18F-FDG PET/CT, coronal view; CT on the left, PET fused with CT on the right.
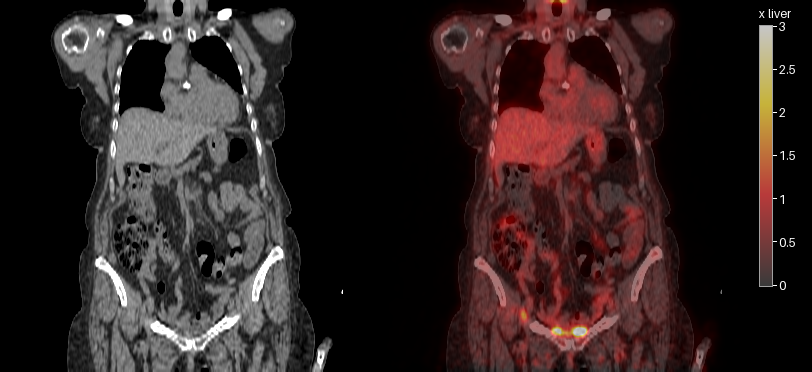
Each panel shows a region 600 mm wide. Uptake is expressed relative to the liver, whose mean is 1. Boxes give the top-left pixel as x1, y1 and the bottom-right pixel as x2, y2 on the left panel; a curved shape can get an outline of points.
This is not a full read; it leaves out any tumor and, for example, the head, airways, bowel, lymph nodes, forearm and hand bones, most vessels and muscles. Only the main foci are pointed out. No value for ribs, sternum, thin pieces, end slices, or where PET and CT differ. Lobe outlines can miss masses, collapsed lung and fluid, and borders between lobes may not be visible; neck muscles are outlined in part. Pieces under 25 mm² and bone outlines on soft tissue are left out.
The plane lies in the front part of the trunk.
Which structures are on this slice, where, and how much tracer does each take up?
The urinary bladder is at x1=171 y1=325 x2=211 y2=337, peak above 3 times the liver's mean, the top of the scale. Liver x1=115 y1=109 x2=217 y2=187: mean uptake on this slice 1.0 times the whole liver's mean. Right middle lobe, x1=120 y1=75 x2=164 y2=112, mean uptake 0.3 times the liver's. Left upper lobe, x1=190 y1=38 x2=241 y2=93, mean uptake 0.2 times the liver's. The right upper lobe is at x1=122 y1=41 x2=169 y2=77, mean uptake 0.2 times the liver's. Pancreas: x1=171 y1=159 x2=199 y2=177. The stomach is at x1=207 y1=131 x2=227 y2=171 and x1=165 y1=175 x2=170 y2=183, mean uptake 0.9 times the liver's. Left thyroid lobe: x1=177 y1=0 x2=190 y2=21. Right thyroid lobe at x1=165 y1=0 x2=176 y2=24. Myocardium, x1=201 y1=81 x2=239 y2=124, mean uptake 0.5 times the liver's. The right atrium is at x1=160 y1=78 x2=180 y2=115, mean uptake 0.7 times the liver's. Left ventricle, x1=210 y1=88 x2=234 y2=121, mean uptake 0.7 times the liver's. Right ventricle x1=177 y1=72 x2=211 y2=124: mean uptake 0.8 times the liver's. Aorta, x1=165 y1=44 x2=184 y2=77, mean uptake 0.8 times the liver's. The left external iliac or femoral artery is at x1=230 y1=294 x2=233 y2=302. Right external iliac or femoral artery at x1=146 y1=297 x2=150 y2=302. Left external iliac or femoral vein: x1=228 y1=300 x2=233 y2=312. The right external iliac or femoral vein is at x1=147 y1=300 x2=153 y2=315. Pulmonary artery: x1=190 y1=66 x2=203 y2=71. Left gluteus medius, x1=272 y1=263 x2=287 y2=308, mean uptake 0.3 times the liver's. Right gluteus medius at x1=94 y1=281 x2=106 y2=308. The left gluteus minimus is at x1=262 y1=269 x2=274 y2=312, mean uptake 0.3 times the liver's. Right gluteus minimus x1=101 y1=272 x2=117 y2=308: mean uptake 0.3 times the liver's. Left iliopsoas, x1=237 y1=272 x2=260 y2=333, mean uptake 0.3 times the liver's. The right iliopsoas is at x1=122 y1=281 x2=145 y2=337, mean uptake 0.5 times the liver's. Left pubic bone, outline 232,316 238,316 233,324 218,330 214,337 207,341 203,349 193,349 194,338 199,338 200,334 205,334 206,331 209,331 222,319 231,319, mean uptake 0.6 times the liver's. Left ilium outline 274,247 280,247 282,250 281,258 276,258 275,262 268,266 258,299 252,299 253,284: mean uptake 0.6 times the liver's. Right ilium outline 99,256 102,256 107,265 118,275 126,297 126,305 122,305 116,290 116,284 111,275 95,265: mean uptake 0.5 times the liver's. Right pubic bone outline 152,322 159,322 160,325 169,328 170,331 179,334 180,338 186,338 187,341 190,341 190,349 181,349 179,344 171,340 170,337 166,337 165,333 158,333 157,330 153,330 151,327: mean uptake 0.6 times the liver's. Left clavicle at x1=218 y1=9 x2=230 y2=21 and x1=188 y1=31 x2=195 y2=40. Right clavicle: x1=119 y1=16 x2=130 y2=24 and x1=163 y1=28 x2=170 y2=40. Right humerus x1=62 y1=28 x2=88 y2=52: mean uptake 0.1 times the liver's. The right scapula is at x1=97 y1=31 x2=102 y2=37. Right ribs: x1=140 y1=31 x2=150 y2=40 and x1=127 y1=44 x2=131 y2=55 and x1=117 y1=66 x2=121 y2=77 and x1=115 y1=81 x2=118 y2=93 and x1=115 y1=100 x2=118 y2=112 and x1=113 y1=119 x2=117 y2=130 and x1=111 y1=141 x2=114 y2=158. Left ribs at x1=207 y1=28 x2=218 y2=37 and x1=226 y1=44 x2=230 y2=49 and x1=238 y1=66 x2=241 y2=74 and x1=243 y1=84 x2=246 y2=93 and x1=247 y1=103 x2=250 y2=115 and x1=251 y1=119 x2=255 y2=130 and x1=256 y1=138 x2=260 y2=155.
On PET there is increased uptake at x1=174 y1=328 x2=184 y2=333 and x1=193 y1=328 x2=207 y2=337, in or next to the urinary bladder (highest among them: peak above 3 times the liver's mean, the top of the scale).
A focus of increased uptake lies in the lower neck, near the midline, next to the left thyroid lobe and the right thyroid lobe, at x1=171 y1=0 x2=187 y2=2; peak uptake 2.0 times the liver's mean.